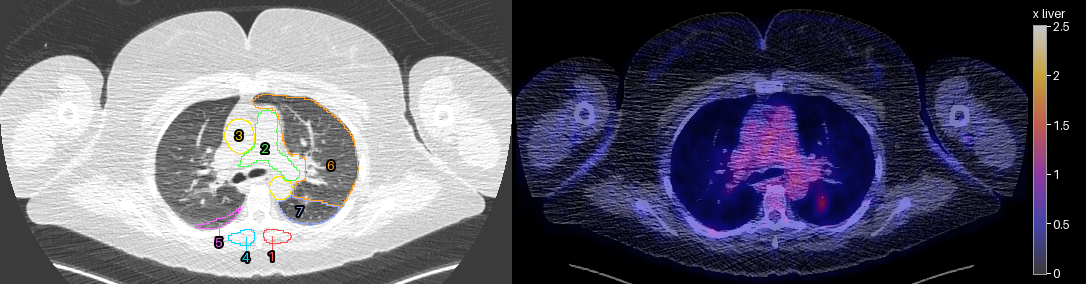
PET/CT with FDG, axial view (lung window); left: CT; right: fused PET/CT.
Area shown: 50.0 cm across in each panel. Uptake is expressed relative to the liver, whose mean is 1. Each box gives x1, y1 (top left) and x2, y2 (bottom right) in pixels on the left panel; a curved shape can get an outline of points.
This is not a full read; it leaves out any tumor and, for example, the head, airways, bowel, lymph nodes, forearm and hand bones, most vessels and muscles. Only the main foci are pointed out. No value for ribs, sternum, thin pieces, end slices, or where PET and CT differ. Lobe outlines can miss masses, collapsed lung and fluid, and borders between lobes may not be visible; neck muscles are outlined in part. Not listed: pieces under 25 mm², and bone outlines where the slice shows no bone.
The slice passes through the chest.
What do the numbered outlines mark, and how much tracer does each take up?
1: left deep back muscles, mean uptake 0.4 times the liver's
2: pulmonary artery, mean uptake 0.9 times the liver's
3: aorta, mean uptake 0.9 times the liver's
4: right deep back muscles, mean uptake 0.3 times the liver's
5: right lower lobe
6: left upper lobe, mean uptake 0.3 times the liver's
7: left lower lobe, mean uptake 0.4 times the liver's
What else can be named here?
Right upper lobe: x1=155 y1=97 x2=243 y2=225; mean uptake 0.3 times the liver's
Left humerus: x1=433 y1=105 x2=453 y2=126; mean uptake 0.3 times the liver's
Right humerus: x1=57 y1=102 x2=78 y2=124; mean uptake 0.4 times the liver's
Left scapula: x1=356 y1=197 x2=394 y2=234
Right scapula: x1=120 y1=199 x2=160 y2=234
Sternum: x1=239 y1=80 x2=266 y2=92
Vertebrae (parts of two levels): outline 255,187 267,189 268,216 280,221 283,229 274,225 262,229 244,226 232,232 234,224 248,219 248,197 and x1=257 y1=238 x2=260 y2=246; mean uptake 0.8 times the liver's
Right ribs: x1=160 y1=109 x2=180 y2=134 and x1=147 y1=176 x2=154 y2=197 and outline 169,217 176,218 184,226 203,233 240,221 228,231 197,237 180,231
Left ribs: x1=340 y1=115 x2=354 y2=132 and x1=360 y1=156 x2=365 y2=175 and x1=318 y1=200 x2=354 y2=231 and x1=281 y1=220 x2=308 y2=229